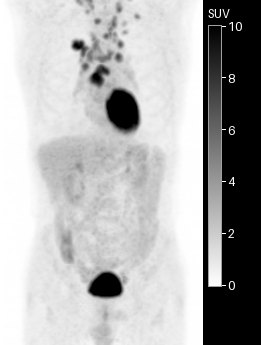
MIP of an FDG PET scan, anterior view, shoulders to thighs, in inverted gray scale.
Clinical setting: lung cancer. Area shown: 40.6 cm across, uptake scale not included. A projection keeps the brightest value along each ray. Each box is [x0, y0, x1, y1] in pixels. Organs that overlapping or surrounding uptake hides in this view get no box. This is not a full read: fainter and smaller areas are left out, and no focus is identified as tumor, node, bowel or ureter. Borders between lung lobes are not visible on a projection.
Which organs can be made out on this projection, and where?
Heart, [82, 77, 142, 140], peak above SUV 10, the top of the scale. The liver is at [35, 134, 136, 209], projected value about SUV 2.4. Left kidney, [120, 149, 153, 194], peak SUV 4.0 in this picture. Right kidney [57, 157, 88, 213]: peak SUV 4.6 in this picture. Urinary bladder, [85, 269, 123, 300], peak above SUV 10, the top of the scale.
Increased uptake in the chest, right of the midline covers [70, 38, 113, 74] (peak above SUV 10, the top of the scale). A focus of increased uptake lies in the chest, left of the midline, at [113, 52, 122, 63]; peak SUV 7.2 in this picture. There is a focus of increased uptake in the chest, left of the midline (peak SUV 6.6 in this picture), at [111, 31, 123, 50]. There is a focus of increased uptake in the lower neck or upper chest, near the midline (peak SUV 6.2 in this picture), at [93, 17, 101, 25]. A focus of increased uptake lies in the lower neck, left of the midline, at [114, 2, 122, 14]; peak SUV 6.0 in this picture. There is a focus of increased uptake in the chest, left of the midline (peak SUV 6.0 in this picture), at [106, 14, 117, 39].
Further areas of uptake project over the abdomen or pelvis at [62, 236, 70, 245] and [66, 248, 72, 260]; highest among them: peak SUV 4.7 in this picture.